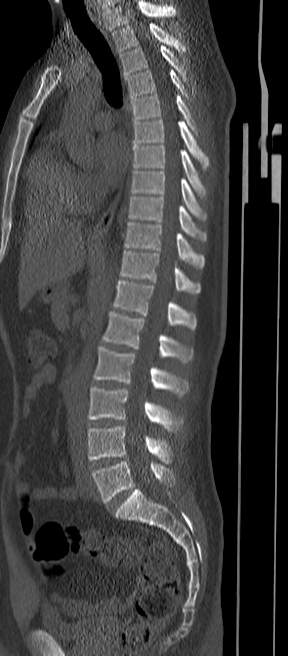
CT, curved sagittal reformat along the spine, bone window.
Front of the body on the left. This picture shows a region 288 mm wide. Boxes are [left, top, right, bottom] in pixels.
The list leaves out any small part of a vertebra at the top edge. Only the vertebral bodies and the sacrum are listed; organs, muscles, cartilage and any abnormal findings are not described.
T1: [103, 9, 123, 27]. The T2 vertebra is at [112, 27, 137, 48]. T3 at [121, 49, 145, 74]. T4 at [128, 73, 153, 95]. T5 at [132, 96, 159, 118]. T6: [134, 122, 163, 142]. The T7 vertebra is at [134, 145, 164, 168]. T8: [132, 171, 164, 193]. T9 at [129, 197, 163, 219]. The T10 vertebra is at [125, 223, 161, 250]. The T11 vertebra is at [121, 251, 158, 278]. The T12 vertebra is at [114, 281, 152, 313]. L1: [103, 314, 143, 346]. L2: [95, 349, 133, 381]. The L3 vertebra is at [89, 388, 127, 418]. The L4 vertebra is at [89, 426, 125, 458]. L5 at [94, 462, 133, 499]. Sacrum and coccyx: [115, 487, 202, 646].